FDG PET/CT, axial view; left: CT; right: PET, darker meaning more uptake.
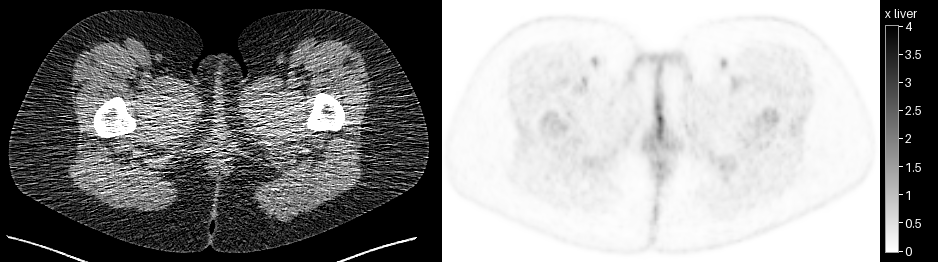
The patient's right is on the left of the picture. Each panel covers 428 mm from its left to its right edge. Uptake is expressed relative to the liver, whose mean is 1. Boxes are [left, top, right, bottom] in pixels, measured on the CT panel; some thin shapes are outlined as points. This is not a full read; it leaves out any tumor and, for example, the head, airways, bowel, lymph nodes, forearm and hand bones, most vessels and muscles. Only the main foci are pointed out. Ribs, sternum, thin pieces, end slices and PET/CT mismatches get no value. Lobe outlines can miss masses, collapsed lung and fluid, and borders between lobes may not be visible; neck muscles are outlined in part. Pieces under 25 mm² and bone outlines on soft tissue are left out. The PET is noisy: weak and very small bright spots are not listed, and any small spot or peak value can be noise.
Level of the upper thighs, below the pelvic bones.
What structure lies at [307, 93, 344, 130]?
Left femur, mean uptake 0.6 times the liver's.
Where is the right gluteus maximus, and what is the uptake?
At [76, 146, 174, 208]; mean uptake 0.2 times the liver's.
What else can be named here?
Right femur: [93, 97, 135, 138]; mean uptake 0.6 times the liver's
Left gluteus maximus: [259, 142, 357, 218]; mean uptake 0.3 times the liver's
There is a focus of increased uptake in the region below the hip bones, near the midline (peak uptake 2.9 times the liver's mean), at [216, 116, 219, 126].